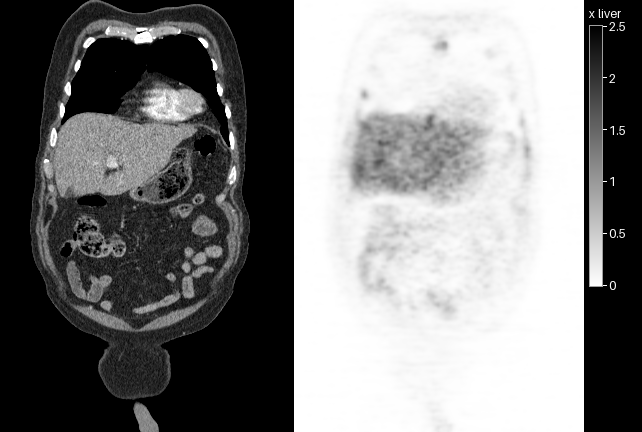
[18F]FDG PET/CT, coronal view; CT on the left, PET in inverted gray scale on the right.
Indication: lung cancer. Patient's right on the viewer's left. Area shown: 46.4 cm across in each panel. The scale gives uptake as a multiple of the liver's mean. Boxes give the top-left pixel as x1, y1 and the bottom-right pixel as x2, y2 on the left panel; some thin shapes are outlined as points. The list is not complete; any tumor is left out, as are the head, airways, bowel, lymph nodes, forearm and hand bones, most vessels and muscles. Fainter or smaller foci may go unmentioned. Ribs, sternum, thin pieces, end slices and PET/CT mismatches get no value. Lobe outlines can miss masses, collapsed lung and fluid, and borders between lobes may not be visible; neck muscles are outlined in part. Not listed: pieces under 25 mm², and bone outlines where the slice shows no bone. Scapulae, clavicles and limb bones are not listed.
The plane lies in the front part of the trunk.
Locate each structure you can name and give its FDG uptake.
[{"structure": "liver", "location": "x1=53 y1=112 x2=196 y2=196", "uptake": "mean uptake on this slice 1.0 times the whole liver's mean"}, {"structure": "right middle lobe", "location": "x1=62 y1=74 x2=133 y2=121", "uptake": "mean uptake 0.1 times the liver's"}, {"structure": "left upper lobe", "location": "outline 178,34 194,37 204,47 210,59 216,93 219,102 224,107 224,115 226,116 228,143 220,132 222,124 208,104 208,98 202,91 156,68 148,69 147,62 150,47 159,39 167,36 177,36", "uptake": "mean uptake 0.1 times the liver's"}, {"structure": "right upper lobe", "location": "x1=77 y1=38 x2=147 y2=81", "uptake": "mean uptake 0.1 times the liver's"}, {"structure": "stomach", "location": "x1=129 y1=147 x2=191 y2=203", "uptake": "mean uptake 0.6 times the liver's"}, {"structure": "myocardium", "location": "x1=176 y1=87 x2=205 y2=116", "uptake": "mean uptake 0.3 times the liver's"}, {"structure": "left ventricle", "location": "x1=188 y1=99 x2=195 y2=108"}, {"structure": "right ventricle", "location": "x1=141 y1=81 x2=187 y2=123", "uptake": "mean uptake 0.3 times the liver's"}, {"structure": "portal and splenic vein", "location": "x1=106 y1=155 x2=117 y2=168"}, {"structure": "sternum", "location": "x1=134 y1=27 x2=152 y2=43"}, {"structure": "right ribs", "location": "x1=105 y1=26 x2=108 y2=33 and x1=84 y1=37 x2=93 y2=46 and x1=74 y1=60 x2=79 y2=70 and x1=65 y1=82 x2=69 y2=95 and x1=60 y1=103 x2=64 y2=116 and x1=51 y1=128 x2=55 y2=144"}, {"structure": "left ribs", "location": "x1=198 y1=37 x2=207 y2=46 and x1=211 y1=59 x2=216 y2=69 and x1=217 y1=83 x2=222 y2=95 and x1=225 y1=105 x2=230 y2=117 and x1=229 y1=132 x2=233 y2=148 and x1=228 y1=165 x2=235 y2=183"}]